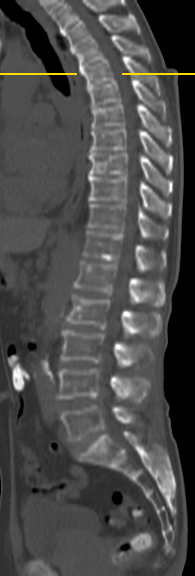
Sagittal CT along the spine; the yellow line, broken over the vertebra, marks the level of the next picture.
Level: T5.
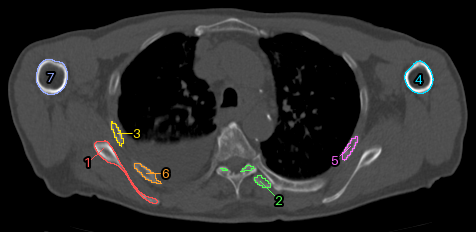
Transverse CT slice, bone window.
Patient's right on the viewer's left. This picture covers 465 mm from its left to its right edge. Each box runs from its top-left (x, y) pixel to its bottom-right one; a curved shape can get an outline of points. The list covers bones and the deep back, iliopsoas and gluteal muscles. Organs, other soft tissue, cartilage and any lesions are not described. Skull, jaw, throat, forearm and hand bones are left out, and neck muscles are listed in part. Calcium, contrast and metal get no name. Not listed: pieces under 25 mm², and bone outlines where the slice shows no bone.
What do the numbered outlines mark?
1: right scapula
2: T6 vertebra
3: right 4th rib
4: left humerus
5: left 5th rib
6: right 5th rib
7: right humerus
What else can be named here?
T5 vertebra: (216, 123) to (254, 160) and outline (219, 168) (222, 171) (228, 171) (229, 174) (241, 174) (252, 169) (254, 171) (242, 178) (237, 194) (231, 181) (227, 177) (217, 174) (217, 169)
Left 2nd rib: (302, 32) to (320, 42)
Left 3rd rib: (342, 53) to (357, 69)
Left 4th rib: (361, 89) to (366, 112)
Left 6th rib: outline (256, 154) (268, 170) (286, 180) (321, 180) (323, 185) (311, 191) (277, 189) (257, 168) (254, 162)
Right 2nd rib: (141, 32) to (161, 49)
Right 3rd rib: (110, 72) to (118, 94)
Right 6th rib: (205, 159) to (216, 177)
Sternum: (204, 17) to (259, 33)
Left scapula: outline (372, 146) (380, 147) (378, 156) (353, 176) (339, 197) (324, 202) (324, 198) (332, 196) (345, 185) (363, 152)
Left deep back muscles: (242, 180) to (272, 199)
Right deep back muscles: (201, 178) to (232, 199)